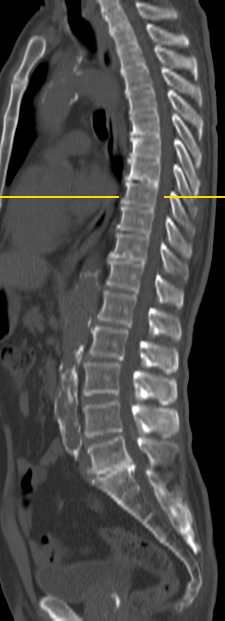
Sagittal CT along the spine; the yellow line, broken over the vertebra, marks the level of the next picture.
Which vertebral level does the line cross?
The line crosses the T9 vertebral body.
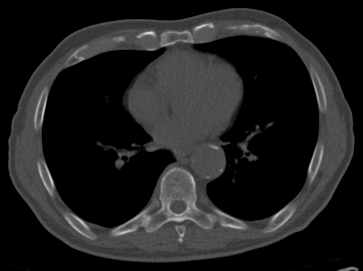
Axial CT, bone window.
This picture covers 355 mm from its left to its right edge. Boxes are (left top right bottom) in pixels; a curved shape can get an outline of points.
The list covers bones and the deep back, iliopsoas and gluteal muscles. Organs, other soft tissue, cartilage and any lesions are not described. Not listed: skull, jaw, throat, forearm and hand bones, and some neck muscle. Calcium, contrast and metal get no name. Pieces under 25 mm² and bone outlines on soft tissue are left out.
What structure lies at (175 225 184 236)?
Part of T8.
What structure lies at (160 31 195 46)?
Sternum.
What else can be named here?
Right 7th rib: (38 161 54 197)
Right deep back muscles: (132 226 175 247)
Left 7th rib: (309 145 321 185)
Right 9th rib: outline 156,199 158,206 151,210 143,225 126,233 112,233 148,208
Left 5th rib: (267 31 280 39)
Right 8th rib: outline 67,214 80,218 97,237 92,239 76,230 67,221 65,217
Left deep back muscles: (185 225 234 245)
Right 6th rib: (35 89 46 130)
Left 9th rib: (211 208 245 228)
Left 6th rib: (312 71 326 111)
Right 5th rib: (67 48 83 65)
Left 8th rib: (262 206 294 231)
T9 vertebra: (145 168 212 231)